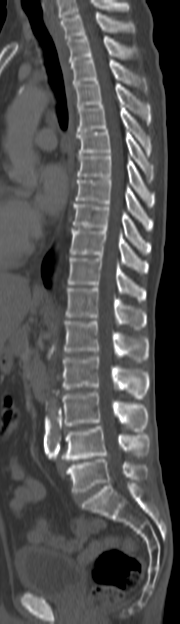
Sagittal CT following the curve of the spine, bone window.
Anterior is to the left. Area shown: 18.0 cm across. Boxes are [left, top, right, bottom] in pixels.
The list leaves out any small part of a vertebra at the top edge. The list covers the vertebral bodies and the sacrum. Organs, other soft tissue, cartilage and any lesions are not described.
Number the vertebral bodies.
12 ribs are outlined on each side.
Numbering runs down from C1 and counts 12 vertebrae as thoracic, with or without ribs. That leaves six lumbar vertebrae above the sacrum. Such a spine can be numbered in other ways too.
Vertebral levels from the top down:
T1: [59, 0, 76, 14] (only partly shown)
T2: [62, 18, 83, 36]
T3: [69, 39, 89, 59]
T4: [73, 62, 95, 82]
T5: [76, 84, 101, 104]
T6: [79, 108, 106, 131]
T7: [81, 132, 111, 152]
T8: [79, 156, 111, 177]
T9: [78, 180, 111, 203]
T10: [75, 204, 109, 227]
T11: [70, 231, 106, 254]
T12: [69, 258, 101, 284]
L1: [66, 288, 98, 316]
L2: [66, 321, 98, 350]
L3: [64, 357, 98, 386]
L4: [65, 393, 100, 424]
L5: [67, 428, 106, 458]
L6: [69, 459, 109, 491]
Sacrum and coccyx: [81, 483, 165, 614]